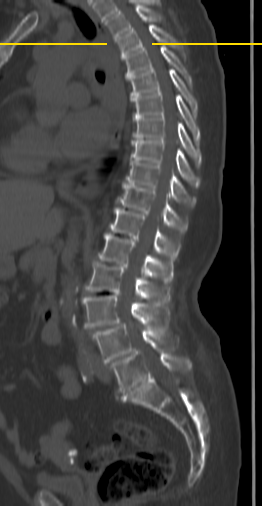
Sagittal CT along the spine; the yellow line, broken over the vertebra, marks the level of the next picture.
The slice is at T4.
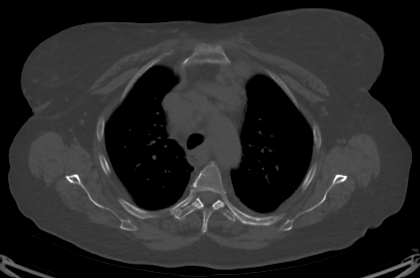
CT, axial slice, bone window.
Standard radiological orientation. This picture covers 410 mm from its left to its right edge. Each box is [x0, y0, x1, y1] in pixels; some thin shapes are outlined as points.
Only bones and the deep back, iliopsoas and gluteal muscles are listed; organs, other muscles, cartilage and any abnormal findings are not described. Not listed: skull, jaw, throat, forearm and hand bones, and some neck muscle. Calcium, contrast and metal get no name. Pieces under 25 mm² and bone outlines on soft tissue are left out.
T4 vertebra at [194, 163, 222, 192] and [202, 203, 223, 231]. Part of T5 at [176, 198, 202, 219] and [224, 210, 234, 220] and [212, 200, 221, 206]. The left 2nd rib is at [270, 74, 297, 106]. Left 3rd rib at [313, 126, 320, 149]. The left 4th rib is at [302, 166, 315, 191]. Left 5th rib at outline 224,192 227,200 242,213 256,218 278,217 277,221 269,225 242,222 225,204 222,197. The right 2nd rib is at [120, 61, 155, 101]. Right 3rd rib: [97, 119, 103, 140]. Right 4th rib: [100, 155, 110, 175]. Right 5th rib: outline 191,189 194,191 193,198 175,216 166,213 141,218 129,212 120,202 124,201 147,212 160,212 180,203 189,195. Sternum at [185, 45, 230, 65]. Left scapula at [302, 174, 346, 212] and [280, 217, 295, 229]. The right scapula is at [66, 174, 110, 210] and [119, 218, 136, 229]. Left deep back muscles: [210, 214, 237, 232]. Right deep back muscles at [171, 213, 201, 232].